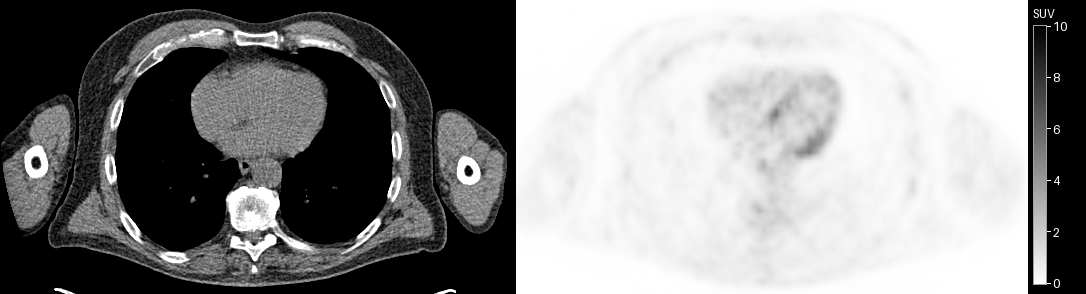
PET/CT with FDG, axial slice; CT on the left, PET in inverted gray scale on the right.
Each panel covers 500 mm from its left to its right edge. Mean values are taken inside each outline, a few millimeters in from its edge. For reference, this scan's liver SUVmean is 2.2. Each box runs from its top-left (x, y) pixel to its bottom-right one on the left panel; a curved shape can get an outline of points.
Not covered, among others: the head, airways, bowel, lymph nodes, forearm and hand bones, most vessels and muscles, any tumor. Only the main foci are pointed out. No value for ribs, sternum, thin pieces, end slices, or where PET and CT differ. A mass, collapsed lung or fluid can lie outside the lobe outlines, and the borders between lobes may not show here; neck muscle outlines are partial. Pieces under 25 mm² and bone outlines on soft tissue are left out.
Thoracic level.
Lower lobe of the left lung, (280, 134) to (391, 242), mean SUV 0.5, well below the liver. The lower lobe of the right lung is at (115, 120) to (239, 250), mean SUV 0.5, well below the liver. The middle lobe of the right lung is at (121, 48) to (225, 136), mean SUV 0.3, well below the liver. Upper lobe of the left lung, (268, 48) to (390, 144), mean SUV 0.2, well below the liver. Heart muscle outline (300, 71) (313, 71) (323, 78) (330, 100) (328, 113) (322, 130) (307, 148) (296, 153) (281, 153) (278, 148) (293, 145) (315, 124) (320, 110) (317, 83) (311, 77) (300, 77) (271, 107) (255, 111) (250, 117) (248, 112) (278, 81): mean SUV 2.6, above the liver. Left atrium (224, 125) to (277, 154): mean SUV 1.4, below the liver. Right atrium (191, 77) to (242, 140): mean SUV 1.4, below the liver. Left ventricle, (249, 78) to (319, 147), mean SUV 1.9, similar to the liver. Right ventricle, (220, 61) to (294, 113), mean SUV 1.4, below the liver. Aorta (252, 158) to (282, 187): mean SUV 1.5, below the liver. Left paraspinal muscles, (261, 248) to (310, 270), mean SUV 0.7. Right paraspinal muscles (197, 252) to (248, 271): mean SUV 0.8. The left humerus is at (457, 156) to (479, 184), mean SUV 0.5. Right humerus, (25, 145) to (47, 177), mean SUV 0.7. The sternum is at (233, 31) to (277, 46). The vertebra is at (229, 188) to (279, 231) and (231, 238) to (274, 259), mean SUV 1.6. Right ribs: (135, 48) to (162, 74) and (111, 101) to (122, 130) and (106, 157) to (116, 184) and (121, 212) to (142, 242) and (161, 252) to (188, 262). Left ribs: (380, 83) to (394, 108) and (392, 132) to (400, 159) and (388, 178) to (399, 200) and (341, 218) to (379, 253) and (274, 224) to (306, 248).